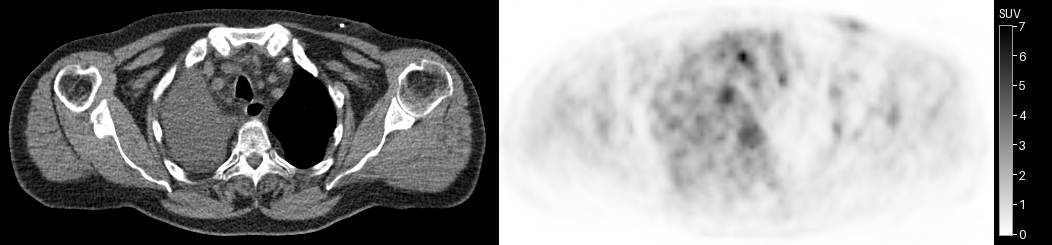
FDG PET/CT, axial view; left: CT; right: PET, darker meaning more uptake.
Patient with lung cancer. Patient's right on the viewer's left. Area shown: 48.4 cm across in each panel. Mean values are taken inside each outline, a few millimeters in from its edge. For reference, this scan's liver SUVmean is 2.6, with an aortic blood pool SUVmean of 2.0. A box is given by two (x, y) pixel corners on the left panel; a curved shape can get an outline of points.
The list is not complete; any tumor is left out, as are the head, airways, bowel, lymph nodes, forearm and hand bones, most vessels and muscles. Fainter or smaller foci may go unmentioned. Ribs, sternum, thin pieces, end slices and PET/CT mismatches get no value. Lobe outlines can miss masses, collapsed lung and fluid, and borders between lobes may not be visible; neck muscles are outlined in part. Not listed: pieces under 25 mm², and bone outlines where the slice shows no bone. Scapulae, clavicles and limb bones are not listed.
Level of the thoracic inlet.
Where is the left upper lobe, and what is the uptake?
At (269, 71)-(334, 167); SUVmean 0.6, well below the liver.
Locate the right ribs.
At (186, 40)-(205, 65) and (154, 68)-(174, 101) and (154, 122)-(160, 142) and (216, 149)-(237, 175) and (164, 160)-(191, 182).
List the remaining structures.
Vertebrae (parts of two levels): (236, 124)-(269, 153) and outline (264, 154) (288, 176) (267, 172) (255, 182) (251, 176) (238, 173) (223, 179) (224, 173) (238, 164) (239, 157) (243, 157) (255, 171) (261, 166); SUVmean 3.5
Sternum: (219, 25)-(275, 45)
Left deep back muscles: (260, 174)-(291, 201); SUVmean 1.4
Right deep back muscles: (217, 175)-(251, 205); SUVmean 1.4
Left ribs: (294, 42)-(316, 76) and (329, 86)-(342, 107) and (334, 125)-(341, 145) and (271, 151)-(290, 168) and (312, 158)-(331, 174)
A focus of increased uptake lies in the lower neck or upper chest, near the midline, at (237, 50)-(254, 68); peak above SUV 7, the top of the scale. Focal uptake in the lower neck or upper chest, right of the midline, at (219, 86)-(234, 104): peak SUV 5.4 in this picture. A focus of increased uptake lies in the lower neck or upper chest, left of the midline, at (281, 76)-(285, 82); peak SUV 4.4 in this picture.